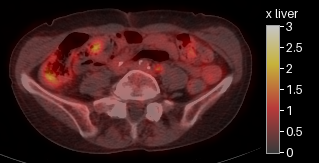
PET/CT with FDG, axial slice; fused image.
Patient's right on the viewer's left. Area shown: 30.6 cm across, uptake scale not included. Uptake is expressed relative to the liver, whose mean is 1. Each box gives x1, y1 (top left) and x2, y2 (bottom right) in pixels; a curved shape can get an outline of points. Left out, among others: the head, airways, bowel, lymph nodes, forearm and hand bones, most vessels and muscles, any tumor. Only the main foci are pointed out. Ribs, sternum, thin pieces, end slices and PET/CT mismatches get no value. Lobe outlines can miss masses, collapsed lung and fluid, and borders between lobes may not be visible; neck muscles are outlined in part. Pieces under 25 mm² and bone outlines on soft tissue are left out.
Lower abdomen, at the iliac crests.
Outlined structures:
- Left iliac artery: x1=139 y1=59 x2=153 y2=68
- Right iliac artery: x1=112 y1=57 x2=124 y2=66
- Left iliac vein: x1=129 y1=62 x2=150 y2=71
- Right iliac vein: x1=112 y1=66 x2=124 y2=74
- Left paraspinal muscles: x1=141 y1=120 x2=179 y2=144; about 0.3 x liver
- Right paraspinal muscles: x1=96 y1=120 x2=130 y2=146; about 0.3 x liver
- Right gluteus medius: outline 37,97 62,110 71,119 73,127 68,127 48,113 37,102
- Left psoas muscle: x1=160 y1=65 x2=185 y2=90; about 0.4 x liver
- Right psoas muscle: x1=80 y1=70 x2=109 y2=94; about 0.3 x liver
- Left iliac bone: outline 227,77 231,77 231,81 226,89 200,111 191,125 183,125 181,120 186,106 211,91; about 0.4 x liver
- Right iliac bone: outline 22,75 63,100 84,105 88,110 90,123 95,128 94,134 83,136 65,111 24,87 20,80; about 0.5 x liver
- Sacrum: x1=93 y1=97 x2=124 y2=113 and x1=148 y1=101 x2=172 y2=114 and x1=132 y1=124 x2=136 y2=130
- Vertebra: x1=115 y1=70 x2=159 y2=99 and x1=114 y1=112 x2=124 y2=117 and x1=147 y1=113 x2=155 y2=120; about 0.6 x liver